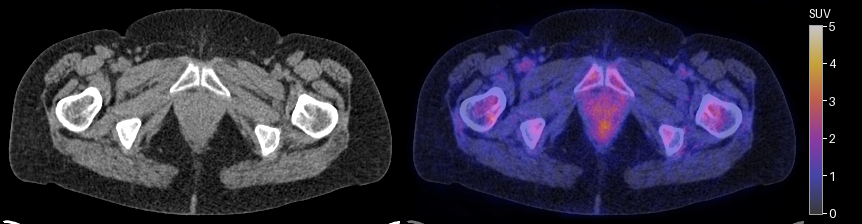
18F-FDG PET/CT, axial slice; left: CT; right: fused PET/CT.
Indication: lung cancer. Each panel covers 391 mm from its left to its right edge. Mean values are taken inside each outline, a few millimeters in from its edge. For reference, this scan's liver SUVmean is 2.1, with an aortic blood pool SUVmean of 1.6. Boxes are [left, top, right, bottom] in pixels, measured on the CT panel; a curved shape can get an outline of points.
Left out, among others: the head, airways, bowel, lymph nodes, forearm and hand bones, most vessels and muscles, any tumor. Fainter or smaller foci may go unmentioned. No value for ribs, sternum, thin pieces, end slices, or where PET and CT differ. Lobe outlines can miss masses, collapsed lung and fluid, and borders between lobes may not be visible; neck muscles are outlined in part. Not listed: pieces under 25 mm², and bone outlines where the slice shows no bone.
Pelvis.
Left gluteus maximus [224, 141, 341, 189]: mean SUV 0.6. Right gluteus maximus [56, 136, 172, 186]: mean SUV 0.7. The left iliopsoas muscle is at [291, 84, 303, 97]. Right iliopsoas muscle at [91, 74, 107, 89]. Left ischium [254, 125, 280, 155]: mean SUV 1.4. The left pubis is at [202, 67, 232, 103], mean SUV 1.9. Right ischium, [116, 118, 140, 147], mean SUV 1.5. Right pubis, [170, 64, 198, 95], mean SUV 2.0. Left femur [292, 94, 338, 138]: mean SUV 1.6. Right femur [55, 87, 102, 131]: mean SUV 1.4.